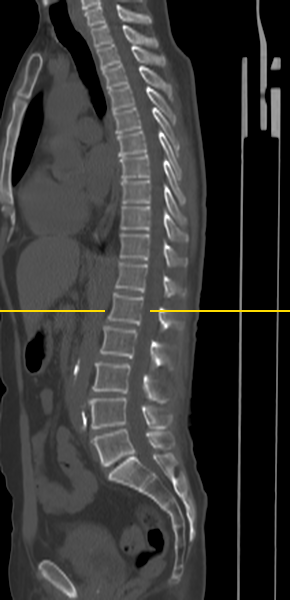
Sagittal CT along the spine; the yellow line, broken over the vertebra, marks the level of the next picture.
Level: L1.
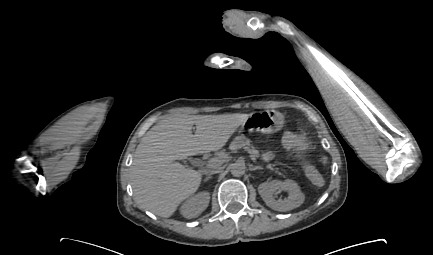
Axial CT, soft-tissue window.
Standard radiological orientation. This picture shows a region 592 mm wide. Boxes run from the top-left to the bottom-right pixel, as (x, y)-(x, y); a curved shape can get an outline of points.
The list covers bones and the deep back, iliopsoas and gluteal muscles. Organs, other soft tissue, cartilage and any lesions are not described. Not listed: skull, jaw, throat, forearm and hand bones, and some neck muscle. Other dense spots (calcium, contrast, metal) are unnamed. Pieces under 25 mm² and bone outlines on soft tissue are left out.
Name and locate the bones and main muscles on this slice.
| Structure | Location |
|---|---|
| L1 vertebra | (209, 179)-(260, 222) |
| left 9th rib | (322, 139)-(329, 148) |
| left 10th rib | (332, 163)-(336, 174) |
| left 11th rib | (318, 194)-(327, 204) |
| left 12th rib | (276, 214)-(289, 218) |
| right 9th rib | (126, 155)-(130, 165) |
| right 10th rib | (127, 185)-(131, 195) |
| right 11th rib | (146, 211)-(156, 219) |
| right 12th rib | (187, 222)-(197, 225) |
| left humerus | (386, 143)-(414, 180) |
| right humerus | outline (22, 157) (27, 157) (36, 168) (36, 172) (43, 176) (46, 185) (44, 192) (36, 187) (38, 177) (33, 172) (21, 171) (18, 159) |
| left deep back muscles | (240, 214)-(284, 233) |
| right deep back muscles | (184, 220)-(233, 236) |
| left psoas | (250, 188)-(254, 202) |
| right psoas | (212, 199)-(217, 209) |